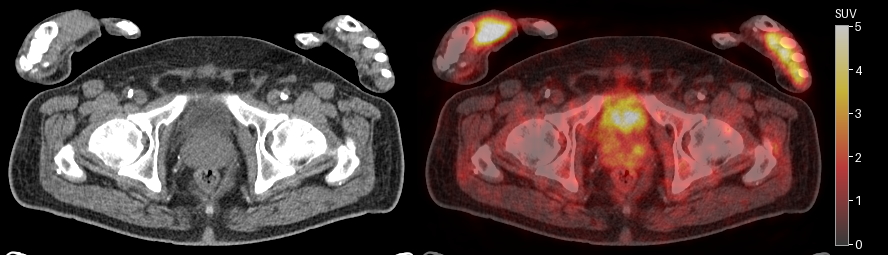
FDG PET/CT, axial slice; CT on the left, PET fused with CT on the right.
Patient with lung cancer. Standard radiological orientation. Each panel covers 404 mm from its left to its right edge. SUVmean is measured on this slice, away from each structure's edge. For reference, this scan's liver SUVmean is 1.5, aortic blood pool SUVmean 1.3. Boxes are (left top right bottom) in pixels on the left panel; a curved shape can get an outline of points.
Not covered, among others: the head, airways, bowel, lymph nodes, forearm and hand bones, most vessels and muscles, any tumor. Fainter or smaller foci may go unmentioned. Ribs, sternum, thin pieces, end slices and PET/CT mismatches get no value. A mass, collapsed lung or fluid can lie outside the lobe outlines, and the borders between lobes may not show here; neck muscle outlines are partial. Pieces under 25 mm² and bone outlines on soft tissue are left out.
Pelvis.
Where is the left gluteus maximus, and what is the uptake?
At (228 176 370 229); SUVmean about 0.8.
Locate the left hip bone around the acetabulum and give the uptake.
Outline 228,93 254,109 287,116 265,133 264,146 272,156 274,153 290,164 294,172 278,178 265,191 255,192 257,132 253,126 241,123 218,98; SUVmean about 1.4.
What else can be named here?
Right gluteus medius: (48 133 56 151)
Left femur: (271 118 358 183); SUVmean about 0.8
Right hip bone around the acetabulum: outline 178,95 190,97 184,109 157,132 156,172 160,188 152,191 137,178 118,174 118,166 139,159 149,148 148,133 136,123 132,125 128,116 164,107; SUVmean about 1.3
Right femoral vein: (134 90 147 103)
Right gluteus maximus: outline 48,176 72,186 113,190 140,203 177,210 184,213 187,225 184,228 143,225 68,202 49,191 46,186; SUVmean about 0.7
Left femoral artery: (280 89 290 98)
Right iliopsoas: (94 92 120 111); SUVmean about 0.8
Left femoral vein: (268 90 280 105)
Right femoral artery: (123 87 133 97)
Right femur: (54 118 143 178); SUVmean about 0.7
Urinary bladder: (182 103 230 134); peak over SUV 5, where the scale ends
Left iliopsoas: (291 93 324 118); SUVmean about 0.9
There is a focus of increased uptake in or next to an elbow, forearm or hand (peak over SUV 5, where the scale ends), at (60 22 89 42). Focal uptake in or next to an elbow, forearm or hand, at (353 37 371 60): peak SUV 4.8 in this picture.